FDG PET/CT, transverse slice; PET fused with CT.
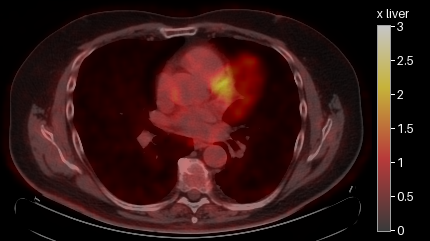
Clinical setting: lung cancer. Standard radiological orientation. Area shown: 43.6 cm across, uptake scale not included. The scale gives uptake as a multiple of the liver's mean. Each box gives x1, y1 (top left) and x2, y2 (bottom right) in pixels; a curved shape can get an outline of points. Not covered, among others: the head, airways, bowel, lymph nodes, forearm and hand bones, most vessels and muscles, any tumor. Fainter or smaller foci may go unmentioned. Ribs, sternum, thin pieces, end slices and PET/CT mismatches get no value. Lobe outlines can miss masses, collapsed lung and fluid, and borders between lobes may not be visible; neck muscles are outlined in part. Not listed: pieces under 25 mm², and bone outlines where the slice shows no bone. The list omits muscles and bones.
Chest.
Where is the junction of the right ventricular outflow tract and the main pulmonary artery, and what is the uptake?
At x1=185 y1=49 x2=221 y2=85; mean uptake 0.8 times the liver's.
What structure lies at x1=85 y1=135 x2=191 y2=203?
Right lower lobe, mean uptake 0.3 times the liver's.
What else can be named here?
Aorta: x1=167 y1=72 x2=199 y2=100 and x1=204 y1=145 x2=226 y2=167; mean uptake 0.8 times the liver's
Left lower lobe: x1=215 y1=146 x2=286 y2=202; mean uptake 0.3 times the liver's
Right atrium: x1=158 y1=70 x2=167 y2=90
Right upper lobe: x1=86 y1=37 x2=180 y2=77
Left atrium: x1=177 y1=106 x2=213 y2=135; mean uptake 0.7 times the liver's
Right middle lobe: x1=73 y1=54 x2=154 y2=147; mean uptake 0.3 times the liver's
Left upper lobe: x1=211 y1=39 x2=299 y2=165; mean uptake 0.2 times the liver's